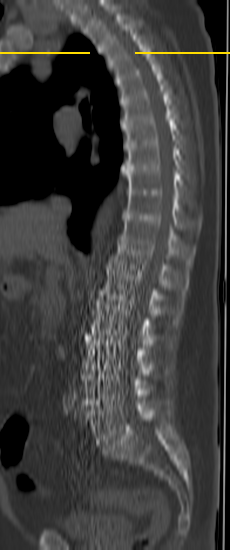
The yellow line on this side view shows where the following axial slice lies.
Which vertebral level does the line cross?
The line runs through the body of T3.
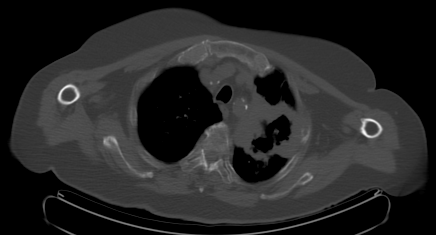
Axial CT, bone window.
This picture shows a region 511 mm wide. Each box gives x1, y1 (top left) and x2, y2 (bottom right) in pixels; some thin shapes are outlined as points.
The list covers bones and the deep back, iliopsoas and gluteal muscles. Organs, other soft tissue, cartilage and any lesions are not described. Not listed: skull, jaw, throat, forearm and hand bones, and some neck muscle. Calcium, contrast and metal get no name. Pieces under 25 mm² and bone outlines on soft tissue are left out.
On this slice:
- T3: x1=203 y1=126 x2=227 y2=152 and x1=204 y1=167 x2=211 y2=171
- Part of T4: x1=183 y1=150 x2=207 y2=170 and x1=210 y1=159 x2=229 y2=182
- Left rib 3: x1=302 y1=124 x2=309 y2=142
- Left rib 4: x1=275 y1=156 x2=296 y2=180 and x1=225 y1=161 x2=233 y2=176
- Right rib 3: x1=130 y1=109 x2=136 y2=125
- Right rib 4: outline 142,151 145,151 159,163 169,164 193,152 193,154 178,163 157,167 143,158
- Sternum: x1=205 y1=40 x2=260 y2=63
- Left humerus: x1=360 y1=117 x2=382 y2=138
- Right humerus: x1=57 y1=84 x2=80 y2=104
- Left scapula: outline 307,171 310,172 312,176 305,183 297,183 289,191 274,197 262,196 263,194 273,195 286,190
- Right scapula: outline 108,135 114,135 124,158 135,169 150,171 151,176 141,176 130,169 117,150 104,144 104,138
- Left paraspinal muscles: x1=207 y1=173 x2=225 y2=191
- Right paraspinal muscles: x1=178 y1=169 x2=200 y2=187